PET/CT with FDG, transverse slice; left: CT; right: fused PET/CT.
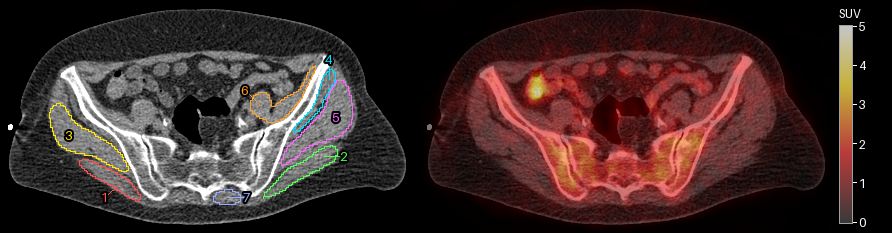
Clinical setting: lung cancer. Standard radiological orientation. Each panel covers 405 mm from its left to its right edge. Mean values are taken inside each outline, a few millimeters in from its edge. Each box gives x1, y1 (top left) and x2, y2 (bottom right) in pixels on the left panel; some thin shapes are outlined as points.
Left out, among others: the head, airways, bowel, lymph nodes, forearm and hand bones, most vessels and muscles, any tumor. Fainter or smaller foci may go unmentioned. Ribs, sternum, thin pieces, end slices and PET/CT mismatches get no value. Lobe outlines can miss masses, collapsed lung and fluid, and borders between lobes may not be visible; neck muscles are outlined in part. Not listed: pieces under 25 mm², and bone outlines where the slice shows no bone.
Pelvic level.
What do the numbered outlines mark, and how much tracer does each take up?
1: right gluteus maximus, SUVmean 0.6
2: left gluteus maximus, SUVmean 0.6
3: right gluteus medius, SUVmean 0.7
4: left gluteus minimus, SUVmean 1.0
5: left gluteus medius, SUVmean 0.8
6: left iliopsoas, SUVmean 0.9
7: left deep back muscles, SUVmean 0.8
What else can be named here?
Left iliac artery: x1=246 y1=102 x2=249 y2=110
Left iliac vein: x1=244 y1=115 x2=255 y2=125
Right iliac vein: x1=153 y1=119 x2=162 y2=128
Right deep back muscles: x1=170 y1=188 x2=198 y2=204; SUVmean 0.9
Right gluteus minimus: outline 66,86 74,94 81,111 106,132 108,138 88,125 82,124 76,118 67,98
Right iliopsoas: x1=92 y1=97 x2=155 y2=130; SUVmean 1.0
Left ilium: outline 324,55 332,61 323,72 311,108 289,131 268,184 257,195 246,195 247,186 258,176 255,163 256,149 263,139 261,132 285,119 300,102; SUVmean 2.1
Right ilium: outline 70,66 74,66 92,104 107,120 145,137 142,141 148,152 152,178 165,192 162,199 149,198 139,188 115,137 99,127 79,107 75,91 61,76 61,72; SUVmean 2.1
Sacrum: x1=146 y1=132 x2=260 y2=199; SUVmean 2.0
There is increased uptake outside the named organs at x1=114 y1=88 x2=121 y2=95 (peak SUV 4.7 in this picture).